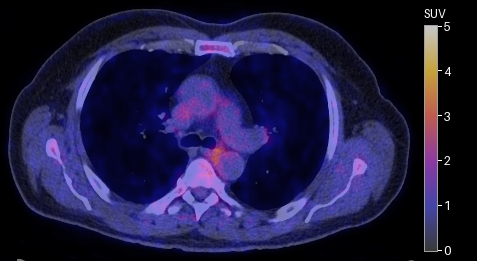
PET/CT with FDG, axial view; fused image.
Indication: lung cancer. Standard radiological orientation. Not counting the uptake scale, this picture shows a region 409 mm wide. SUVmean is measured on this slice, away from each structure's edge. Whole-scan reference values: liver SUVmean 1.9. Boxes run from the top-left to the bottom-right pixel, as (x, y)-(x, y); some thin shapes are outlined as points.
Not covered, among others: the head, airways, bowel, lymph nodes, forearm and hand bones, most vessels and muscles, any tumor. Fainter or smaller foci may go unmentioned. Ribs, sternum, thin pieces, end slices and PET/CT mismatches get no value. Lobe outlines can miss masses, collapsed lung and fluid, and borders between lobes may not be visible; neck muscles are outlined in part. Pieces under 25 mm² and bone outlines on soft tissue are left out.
Chest.
[{"structure": "left lower lobe", "location": "(232, 140)-(326, 209)", "uptake": "SUVmean 0.4, well below the liver"}, {"structure": "right lower lobe", "location": "(82, 133)-(186, 202)", "uptake": "SUVmean 0.4, well below the liver"}, {"structure": "left upper lobe", "location": "(232, 54)-(328, 156)", "uptake": "SUVmean 0.5, well below the liver"}, {"structure": "right upper lobe", "location": "(81, 51)-(208, 156)", "uptake": "SUVmean 0.4, well below the liver"}, {"structure": "aorta", "location": "(181, 76)-(217, 115) and (215, 151)-(244, 179)", "uptake": "SUVmean 1.2, below the liver"}, {"structure": "pulmonary artery", "location": "(218, 105)-(251, 150)", "uptake": "SUVmean 1.2, below the liver"}, {"structure": "left deep back muscles", "location": "(202, 210)-(238, 233)", "uptake": "SUVmean 1.0"}, {"structure": "right deep back muscles", "location": "(159, 206)-(194, 230)", "uptake": "SUVmean 1.1"}, {"structure": "left scapula", "location": "outline (355, 159) (360, 159) (365, 163) (364, 171) (351, 179) (347, 190) (341, 196) (330, 204) (317, 208) (306, 221) (314, 206) (329, 202) (345, 189)"}, {"structure": "right scapula", "location": "outline (50, 139) (57, 144) (60, 159) (73, 189) (86, 198) (90, 208) (71, 190) (65, 179) (62, 165) (46, 152) (46, 144)"}, {"structure": "vertebrae (parts of two levels)", "location": "(184, 159)-(218, 187) and (182, 191)-(192, 199) and (205, 194)-(217, 201) and (185, 199)-(217, 218) and (169, 203)-(178, 213) and (222, 208)-(229, 213)"}, {"structure": "right ribs", "location": "outline (99, 60) (94, 79) (87, 89) (79, 110) (76, 108) (76, 102) (82, 83) and (85, 166)-(109, 202) and outline (180, 179) (184, 186) (180, 195) (172, 199) (160, 213) (147, 210) (152, 203) (170, 193)"}, {"structure": "left ribs", "location": "(326, 80)-(337, 159) and (217, 183)-(242, 215) and (269, 199)-(305, 221)"}]